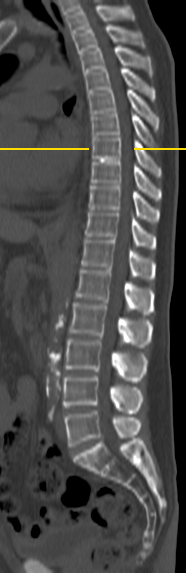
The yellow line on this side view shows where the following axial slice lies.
The line runs through the body of T8.
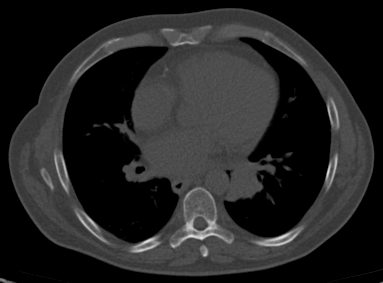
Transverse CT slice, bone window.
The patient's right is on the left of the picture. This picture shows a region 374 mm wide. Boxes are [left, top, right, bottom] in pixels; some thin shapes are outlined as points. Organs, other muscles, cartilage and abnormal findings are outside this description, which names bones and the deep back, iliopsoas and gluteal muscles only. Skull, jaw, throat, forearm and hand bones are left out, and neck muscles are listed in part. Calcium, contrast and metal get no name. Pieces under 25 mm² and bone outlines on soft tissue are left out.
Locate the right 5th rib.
Outline 109,40 114,40 118,48 87,67 74,83 69,84 75,71 87,57.
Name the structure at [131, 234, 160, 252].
Right 8th rib.
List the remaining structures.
Right 6th rib: [55, 151, 68, 195]
Left deep back muscles: [209, 239, 251, 257]
Right deep back muscles: [152, 241, 197, 260]
Part of T7: [200, 245, 206, 255]
Left 8th rib: outline 300,227 302,227 299,232 290,241 277,246 264,246 251,241 251,239 254,241 255,239 277,238
T8 vertebra: [169, 188, 233, 247]
Left 5th rib: [267, 37, 307, 66]
Left 6th rib: [328, 99, 339, 130]
Right scapula: [41, 169, 52, 188]
Sternum: [170, 30, 200, 45]
Right 7th rib: outline 77,210 85,213 97,225 102,237 109,244 104,243 81,223
Left 7th rib: [324, 154, 337, 192]